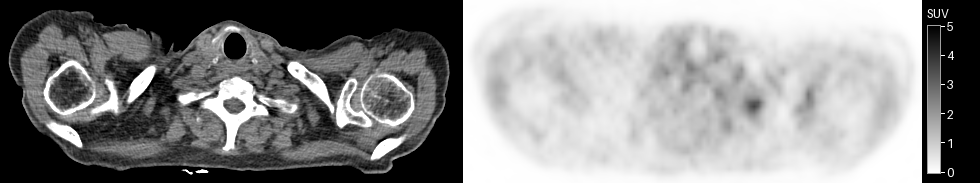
PET/CT with FDG, axial view; CT on the left, PET in inverted gray scale on the right.
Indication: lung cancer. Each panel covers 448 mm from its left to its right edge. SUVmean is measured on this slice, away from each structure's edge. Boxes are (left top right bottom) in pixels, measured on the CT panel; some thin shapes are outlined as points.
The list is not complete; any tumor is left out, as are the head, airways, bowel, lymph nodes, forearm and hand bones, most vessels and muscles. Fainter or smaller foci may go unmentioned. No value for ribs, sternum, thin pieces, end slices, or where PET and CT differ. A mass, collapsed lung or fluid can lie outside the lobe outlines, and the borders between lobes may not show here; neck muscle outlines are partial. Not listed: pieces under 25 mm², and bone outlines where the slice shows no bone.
Lower neck and top of the chest.
Left paraspinal muscles (238 120 268 149): mean SUV 1.2. The right paraspinal muscles are at (194 116 224 144), mean SUV 1.0. The left clavicle is at outline 291,63 301,65 322,81 334,106 333,111 291,73, mean SUV 1.2. Right clavicle (126 67 154 103): mean SUV 0.5. Left humerus (360 73 413 126): mean SUV 0.7. Right humerus (44 60 95 115): mean SUV 0.6. Left scapula (335 80 372 126) and (372 135 404 158): mean SUV 1.4. Right scapula, (48 120 80 145) and outline 108,81 112,84 121,103 121,108 118,112 104,110 92,113 92,108 110,99 111,90, mean SUV 0.9. Vertebrae (parts of two levels), (220 77 251 95) and outline 220,91 230,96 222,99 229,114 239,114 246,107 238,94 251,94 251,99 267,110 267,115 257,113 237,125 230,149 223,149 228,141 225,120 214,110 200,105 203,100 217,97, mean SUV 1.3. Right rib at (178 93 205 102). Left rib: (259 97 296 112).